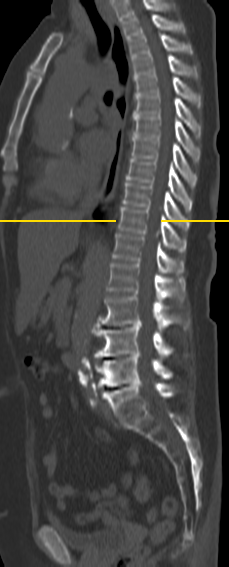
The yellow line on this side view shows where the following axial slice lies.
The line runs through the body of T11.
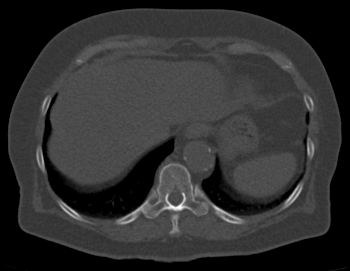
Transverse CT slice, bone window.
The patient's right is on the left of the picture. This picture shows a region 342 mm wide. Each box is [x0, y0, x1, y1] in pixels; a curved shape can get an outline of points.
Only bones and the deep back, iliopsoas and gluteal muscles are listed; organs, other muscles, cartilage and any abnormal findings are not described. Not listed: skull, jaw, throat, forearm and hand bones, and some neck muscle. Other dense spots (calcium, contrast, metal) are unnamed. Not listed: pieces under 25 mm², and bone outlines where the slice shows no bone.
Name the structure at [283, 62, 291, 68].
Left rib 7.
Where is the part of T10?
At [171, 216, 179, 233].
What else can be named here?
Right rib 8: [41, 96, 51, 113]
Left rib 10: [280, 182, 302, 210]
Right rib 10: [57, 199, 88, 222]
Right rib 11: [115, 192, 156, 224]
Left paraspinal muscles: [180, 214, 231, 238]
Left rib 8: [305, 94, 313, 110]
Right paraspinal muscles: [120, 216, 170, 238]
T11: [146, 163, 207, 218]
Left rib 11: [204, 200, 245, 224] and [195, 187, 204, 198]
Right rib 9: [37, 145, 43, 170]
Left rib 9: [308, 137, 313, 158]